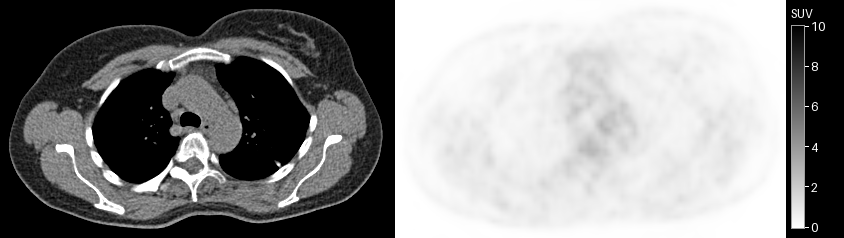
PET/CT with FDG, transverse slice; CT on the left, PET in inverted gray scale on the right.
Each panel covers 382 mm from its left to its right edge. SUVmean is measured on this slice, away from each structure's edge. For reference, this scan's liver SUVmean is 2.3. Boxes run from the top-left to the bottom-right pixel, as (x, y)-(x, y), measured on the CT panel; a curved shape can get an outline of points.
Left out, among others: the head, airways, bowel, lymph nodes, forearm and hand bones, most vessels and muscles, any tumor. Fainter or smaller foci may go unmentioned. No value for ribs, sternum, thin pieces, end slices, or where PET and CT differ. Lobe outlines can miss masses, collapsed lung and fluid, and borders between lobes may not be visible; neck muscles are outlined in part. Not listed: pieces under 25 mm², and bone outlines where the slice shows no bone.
Chest.
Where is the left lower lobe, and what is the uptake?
At (220, 154)-(278, 179); SUVmean about 0.6, well below the liver.
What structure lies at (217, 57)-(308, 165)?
Left upper lobe, SUVmean about 0.6, well below the liver.
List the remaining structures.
Right ribs: (100, 80)-(117, 105) and (86, 129)-(91, 145) and (92, 153)-(100, 165) and outline (172, 160) (173, 166) (171, 170) (163, 177) (155, 189) (137, 190) (137, 186) (159, 175) and (105, 171)-(121, 184)
Left scapula: outline (331, 135) (339, 135) (341, 138) (326, 148) (324, 160) (319, 168) (299, 185) (296, 191) (297, 199) (279, 205) (320, 163) (325, 141)
Right scapula: outline (59, 144) (72, 147) (79, 174) (106, 199) (121, 206) (121, 213) (96, 205) (99, 201) (98, 194) (77, 175) (70, 155) (56, 149)
Left ribs: (262, 58)-(291, 84) and (309, 116)-(314, 130) and (300, 137)-(310, 156) and (211, 156)-(216, 163) and (268, 165)-(291, 182)
Left deep back muscles: (200, 179)-(225, 196); SUVmean about 0.8
Right deep back muscles: (160, 180)-(188, 199); SUVmean about 0.7
Sternum: (169, 47)-(227, 68)
Vertebra: outline (194, 133) (202, 136) (207, 145) (208, 167) (221, 173) (225, 179) (220, 182) (214, 176) (206, 175) (197, 183) (196, 199) (192, 198) (188, 183) (171, 173) (184, 170) (193, 176) (205, 169) (197, 156) (189, 156) (184, 161) (178, 158) (183, 140); SUVmean about 2.3
Aorta: (182, 77)-(241, 152); SUVmean about 1.6, below the liver
Right upper lobe: (92, 71)-(177, 182); SUVmean about 0.6, well below the liver